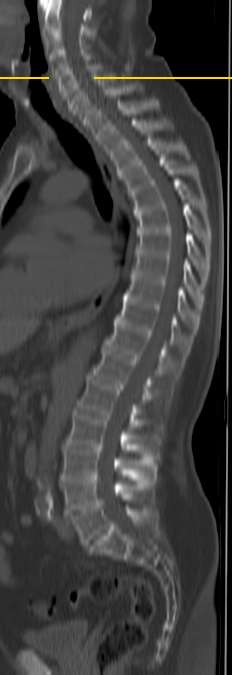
The yellow line on this side view shows where the following axial slice lies.
The line runs through the body of C5.
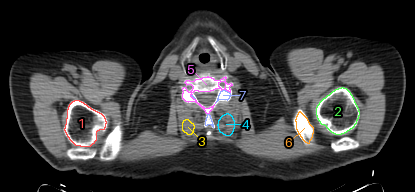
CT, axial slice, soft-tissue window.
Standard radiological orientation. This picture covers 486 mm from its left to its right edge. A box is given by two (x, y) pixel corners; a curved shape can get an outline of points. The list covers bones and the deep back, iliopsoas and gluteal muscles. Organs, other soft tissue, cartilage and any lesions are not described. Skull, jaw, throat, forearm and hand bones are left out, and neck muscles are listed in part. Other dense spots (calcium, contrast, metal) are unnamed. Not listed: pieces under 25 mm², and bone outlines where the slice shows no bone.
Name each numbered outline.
1: right humerus
2: left humerus
3: right deep back muscles (part)
4: left deep back muscles (part)
5: C5 vertebra
6: left clavicle
7: C6 vertebra
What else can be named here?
Right clavicle: (101, 128)-(119, 157)
Left scapula: (332, 136)-(357, 150)
Right scapula: (68, 146)-(94, 158)